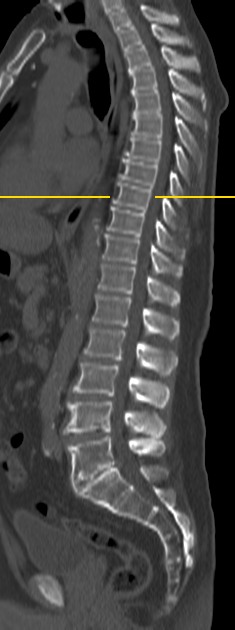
The yellow line on this side view shows where the following axial slice lies.
The line runs through the body of T9.
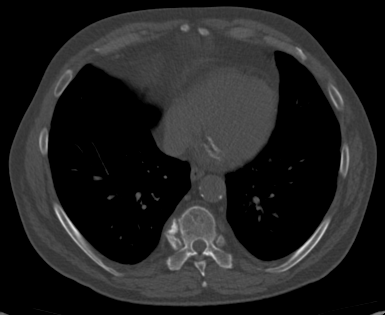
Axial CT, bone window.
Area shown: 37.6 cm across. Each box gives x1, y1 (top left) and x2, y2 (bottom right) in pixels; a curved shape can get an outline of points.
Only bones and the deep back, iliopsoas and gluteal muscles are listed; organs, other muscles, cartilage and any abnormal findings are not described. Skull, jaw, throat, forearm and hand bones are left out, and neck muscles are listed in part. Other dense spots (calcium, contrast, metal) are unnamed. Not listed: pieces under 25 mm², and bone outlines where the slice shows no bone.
On this slice:
- Part of T8: x1=193 y1=261 x2=205 y2=275
- T9: x1=169 y1=207 x2=231 y2=269
- Left rib 7: x1=329 y1=85 x2=343 y2=109
- Left rib 8: x1=340 y1=145 x2=348 y2=177
- Left rib 9: outline 327,219 328,224 317,243 297,263 280,272 266,270 285,264 and x1=216 y1=236 x2=224 y2=246
- Right rib 7: x1=55 y1=70 x2=71 y2=97
- Right rib 8: x1=39 y1=128 x2=48 y2=155
- Right rib 9: outline 55,204 65,213 95,257 106,267 123,275 112,274 96,263 73,240 59,220 and x1=167 y1=235 x2=181 y2=250
- Left paraspinal muscles: x1=206 y1=264 x2=252 y2=289
- Right paraspinal muscles: x1=146 y1=265 x2=198 y2=290